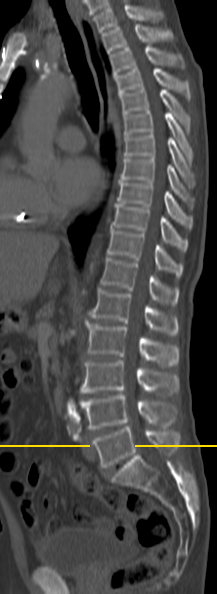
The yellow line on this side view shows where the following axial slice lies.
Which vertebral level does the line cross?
Level: L5.
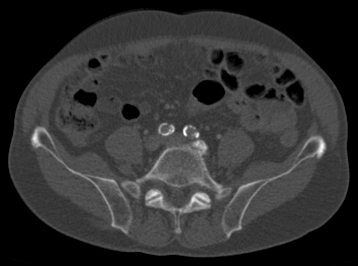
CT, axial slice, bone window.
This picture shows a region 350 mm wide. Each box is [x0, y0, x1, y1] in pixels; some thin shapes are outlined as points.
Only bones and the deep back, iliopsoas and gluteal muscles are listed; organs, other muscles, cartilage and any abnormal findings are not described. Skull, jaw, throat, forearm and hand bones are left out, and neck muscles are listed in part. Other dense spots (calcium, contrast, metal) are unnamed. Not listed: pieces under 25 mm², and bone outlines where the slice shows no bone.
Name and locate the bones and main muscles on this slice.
L5 vertebra at [138, 141, 220, 189] and outline 159,196 174,209 183,209 193,196 206,204 207,208 182,212 178,216 180,232 176,232 172,212 147,204. Left ilium at outline 311,135 320,135 326,144 321,157 307,158 289,174 264,184 247,204 241,228 227,238 222,228 222,216 234,193 242,184 283,172. The right ilium is at outline 36,125 46,128 56,149 71,165 90,175 117,182 132,213 127,234 111,226 108,205 89,180 71,172 43,147 31,144 31,133. Sacrum at [121, 181, 140, 198] and [214, 187, 232, 200]. Left deep back muscles at [185, 213, 220, 244]. Right deep back muscles: [134, 209, 170, 243]. Right gluteus maximus at [90, 221, 104, 229]. The left gluteus medius is at outline 307,159 315,162 315,169 306,186 272,211 248,220 248,209 262,190 289,176. The right gluteus medius is at outline 37,150 46,153 74,178 89,184 103,201 106,215 94,214 57,192 42,174 36,160. Left psoas: [218, 130, 250, 166]. Left iliacus: outline 299,145 295,157 280,171 241,180 247,168 261,162 278,161. Right psoas at [107, 127, 141, 164]. Right iliacus: [59, 147, 112, 174].